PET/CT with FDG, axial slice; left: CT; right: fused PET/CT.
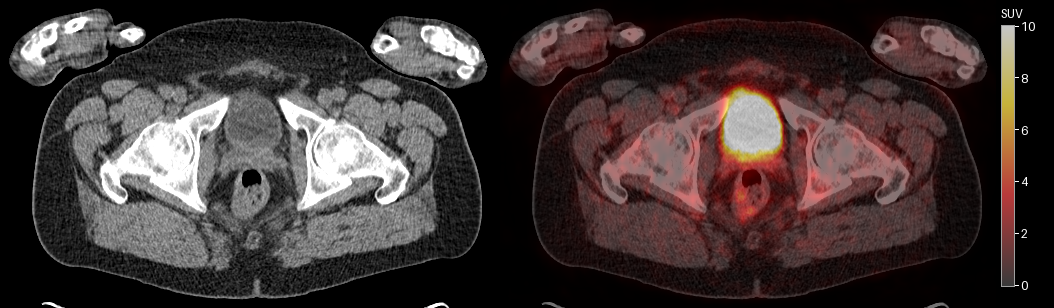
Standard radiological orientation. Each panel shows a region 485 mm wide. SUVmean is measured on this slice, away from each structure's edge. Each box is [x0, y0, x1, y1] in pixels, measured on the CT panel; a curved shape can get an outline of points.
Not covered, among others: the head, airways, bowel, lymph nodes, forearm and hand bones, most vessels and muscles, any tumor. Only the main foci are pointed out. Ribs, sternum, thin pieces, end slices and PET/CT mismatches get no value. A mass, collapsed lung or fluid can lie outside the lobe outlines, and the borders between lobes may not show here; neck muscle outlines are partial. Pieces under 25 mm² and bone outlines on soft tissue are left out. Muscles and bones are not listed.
Pelvic level.
Urinary bladder [224, 92, 281, 147]: peak over SUV 10, where the scale ends. The left femoral artery is at [334, 88, 345, 101]. The right femoral artery is at [160, 85, 173, 98]. The left femoral vein is at [317, 88, 333, 106], SUVmean about 1.0. Right femoral vein at [172, 87, 187, 103].
Increased uptake in or close to the urinary bladder lies at [220, 86, 282, 166]; peak over SUV 10, where the scale ends.